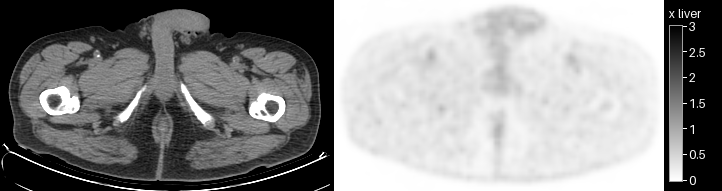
[18F]FDG PET/CT, axial view; CT on the left, PET in inverted gray scale on the right.
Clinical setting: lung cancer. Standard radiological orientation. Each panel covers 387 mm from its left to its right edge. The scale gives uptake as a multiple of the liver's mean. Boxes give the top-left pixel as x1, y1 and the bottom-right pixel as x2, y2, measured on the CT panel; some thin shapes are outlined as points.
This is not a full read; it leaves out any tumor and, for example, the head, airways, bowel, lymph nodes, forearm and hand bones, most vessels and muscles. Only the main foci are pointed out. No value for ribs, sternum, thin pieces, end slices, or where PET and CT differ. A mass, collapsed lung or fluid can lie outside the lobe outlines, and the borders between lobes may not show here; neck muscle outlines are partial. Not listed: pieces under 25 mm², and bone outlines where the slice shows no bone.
Pelvic level.
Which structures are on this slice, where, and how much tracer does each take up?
Left gluteus maximus x1=189 y1=135 x2=282 y2=167: mean uptake 0.3 times the liver's. Right gluteus maximus, x1=37 y1=126 x2=134 y2=162, mean uptake 0.3 times the liver's. Left iliopsoas at x1=252 y1=81 x2=260 y2=89. Left inferior pubic (ischiopubic) ramus and ischium: outline 181,84 183,84 195,103 210,117 210,120 204,124 199,120 181,91. The right inferior pubic (ischiopubic) ramus and ischium are at outline 142,89 137,102 128,117 125,120 120,121 118,116 127,108. Left femur, x1=250 y1=93 x2=284 y2=121, mean uptake 0.3 times the liver's. Right femur x1=39 y1=86 x2=78 y2=115: mean uptake 0.3 times the liver's.